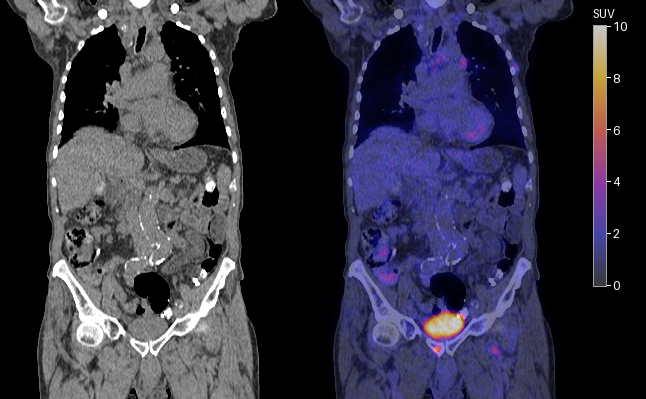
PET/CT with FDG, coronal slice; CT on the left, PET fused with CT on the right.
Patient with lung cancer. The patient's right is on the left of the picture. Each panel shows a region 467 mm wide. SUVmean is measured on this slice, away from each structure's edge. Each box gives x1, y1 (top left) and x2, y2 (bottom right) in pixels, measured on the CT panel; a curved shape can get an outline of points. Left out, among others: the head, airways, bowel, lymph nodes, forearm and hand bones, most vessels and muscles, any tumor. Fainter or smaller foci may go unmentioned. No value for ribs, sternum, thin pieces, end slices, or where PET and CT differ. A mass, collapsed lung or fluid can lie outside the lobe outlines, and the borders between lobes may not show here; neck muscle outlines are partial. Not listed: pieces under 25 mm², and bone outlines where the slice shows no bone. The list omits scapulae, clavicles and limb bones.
The plane lies in the middle of the trunk.
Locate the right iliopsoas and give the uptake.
At x1=75 y1=272 x2=114 y2=312 and x1=76 y1=350 x2=91 y2=366; SUVmean 0.9.
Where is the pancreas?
At x1=121 y1=182 x2=141 y2=205 and x1=188 y1=176 x2=194 y2=183.
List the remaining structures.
Stomach: x1=158 y1=146 x2=206 y2=171; SUVmean 1.4
Right hip bone: outline 60,259 64,260 75,280 88,296 89,301 102,313 115,318 124,334 117,338 109,338 107,333 102,332 94,323 87,323 80,319 74,296 67,283 58,274 54,276 52,274 56,262 and x1=130 y1=339 x2=147 y2=357; SUVmean 1.4 away from the focus
Right gluteus minimus: x1=59 y1=279 x2=72 y2=329; SUVmean 0.8
Left iliopsoas: outline 217,268 216,276 205,290 198,306 186,308 181,297 180,285 187,285 191,288 197,287 and x1=203 y1=330 x2=220 y2=351; SUVmean 1.1
Liver: x1=56 y1=127 x2=143 y2=214; SUVmean 1.6
Right atrium: x1=125 y1=116 x2=136 y2=126
Vertebra: x1=130 y1=0 x2=148 y2=8
Spleen: x1=217 y1=163 x2=230 y2=192; SUVmean 1.5
Right middle lobe: x1=62 y1=99 x2=117 y2=128; SUVmean 0.7
Left atrium: x1=130 y1=96 x2=172 y2=128; SUVmean 1.5
Left gluteus minimus: x1=225 y1=273 x2=231 y2=286
Left iliac or femoral artery: x1=149 y1=238 x2=167 y2=265 and x1=174 y1=298 x2=182 y2=306; SUVmean 1.6
Aorta: x1=139 y1=191 x2=169 y2=252 and x1=145 y1=45 x2=164 y2=59; SUVmean 1.4
Right iliac or femoral artery: x1=130 y1=257 x2=148 y2=271 and x1=111 y1=300 x2=115 y2=306; SUVmean 1.7
Right ribs: x1=90 y1=26 x2=102 y2=33 and x1=78 y1=41 x2=83 y2=50 and x1=66 y1=62 x2=70 y2=70 and x1=62 y1=77 x2=65 y2=83 and x1=60 y1=92 x2=64 y2=100 and x1=59 y1=111 x2=63 y2=119 and x1=57 y1=126 x2=61 y2=134 and x1=53 y1=146 x2=56 y2=156 and x1=52 y1=176 x2=55 y2=184
Left ribs: x1=176 y1=22 x2=188 y2=29 and x1=199 y1=36 x2=204 y2=42 and x1=210 y1=51 x2=214 y2=59 and x1=214 y1=67 x2=218 y2=74 and x1=217 y1=88 x2=220 y2=96 and x1=221 y1=107 x2=225 y2=117 and x1=226 y1=127 x2=230 y2=136 and x1=233 y1=152 x2=235 y2=160 and x1=230 y1=178 x2=234 y2=188
Left ventricle: x1=162 y1=111 x2=187 y2=134; SUVmean 1.9
Inferior vena cava: x1=126 y1=202 x2=144 y2=244 and x1=122 y1=124 x2=138 y2=149; SUVmean 1.3
Right gluteus medius: x1=50 y1=288 x2=59 y2=317; SUVmean 0.8
Left upper lobe: x1=161 y1=22 x2=218 y2=113; SUVmean 0.6
Myocardium: x1=161 y1=105 x2=196 y2=141; SUVmean 2.0
Left lower lobe: x1=174 y1=111 x2=228 y2=147; SUVmean 0.9
Right iliac or femoral vein: x1=111 y1=305 x2=120 y2=317
Left iliac or femoral vein: x1=172 y1=305 x2=181 y2=316
Right upper lobe: x1=64 y1=26 x2=124 y2=108; SUVmean 0.5
Left hip bone: outline 224,257 231,259 234,262 234,267 226,273 222,286 218,288 213,306 207,312 202,313 190,331 185,334 172,334 157,350 157,355 153,355 149,347 150,341 154,341 167,332 175,318 183,317 186,313 193,313 200,308 207,290 217,276; SUVmean 1.5
Right lower lobe: outline 85,116 104,118 109,122 114,122 114,128 109,130 105,126 99,125 78,126 60,145 62,129 74,120; SUVmean 0.9
Portal and splenic vein: outline 105,169 119,170 125,174 134,174 137,178 141,178 143,183 128,181 124,177 103,173 101,170 and x1=172 y1=178 x2=179 y2=181; SUVmean 1.7
Pulmonary artery: x1=116 y1=64 x2=165 y2=95; SUVmean 1.4
Focal uptake in the right hip bone, at x1=137 y1=345 x2=144 y2=353: peak SUV 6.9 in this picture. Focal uptake in the chest, left of the midline, next to the left upper lobe and the pulmonary artery, at x1=163 y1=58 x2=171 y2=66: peak SUV 4.8 in this picture. A focus of increased uptake lies in the chest, left of the midline, next to a left rib, at x1=217 y1=64 x2=221 y2=70; peak SUV 3.4 in this picture. A focus of increased uptake lies in the chest, near the midline, next to the pulmonary artery, at x1=135 y1=66 x2=138 y2=72; peak SUV 2.7 in this picture.
Further areas of uptake in the abdomen or pelvis: x1=126 y1=311 x2=168 y2=340 and x1=196 y1=347 x2=202 y2=353; highest among them: peak above SUV 10, the top of the scale.